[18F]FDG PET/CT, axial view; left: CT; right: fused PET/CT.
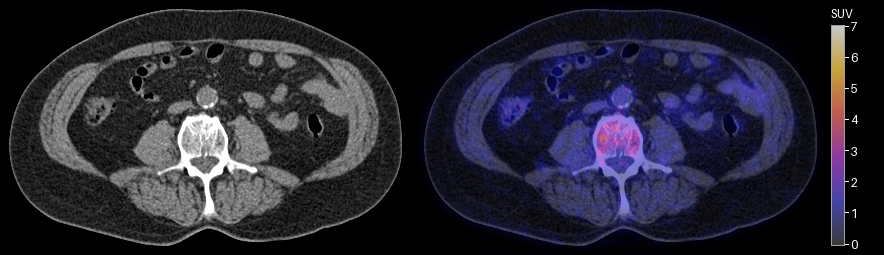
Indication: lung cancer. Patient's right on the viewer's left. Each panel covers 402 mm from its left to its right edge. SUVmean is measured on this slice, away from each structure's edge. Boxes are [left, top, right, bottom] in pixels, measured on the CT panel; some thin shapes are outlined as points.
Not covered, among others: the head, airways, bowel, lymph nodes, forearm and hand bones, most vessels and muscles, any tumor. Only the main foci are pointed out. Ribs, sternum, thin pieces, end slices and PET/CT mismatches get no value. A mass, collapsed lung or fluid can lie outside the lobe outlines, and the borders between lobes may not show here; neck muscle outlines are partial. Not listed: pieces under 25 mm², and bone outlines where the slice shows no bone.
Abdominal level.
On this slice:
Aorta: [197, 86, 218, 106]; SUVmean 1.4
Inferior vena cava: [169, 101, 191, 113]
Left deep back muscles: [215, 174, 276, 220]; SUVmean 0.7
Right deep back muscles: [132, 177, 202, 222]; SUVmean 0.6
Left psoas: [232, 118, 267, 162]; SUVmean 0.9
Right psoas: [139, 121, 173, 165]; SUVmean 1.0
Vertebra: outline 199,115 218,118 227,135 229,160 256,169 229,169 225,165 221,173 211,177 208,181 208,194 213,204 211,214 205,214 206,195 202,178 196,174 191,176 185,166 171,168 182,160 179,134 183,121; SUVmean 2.6